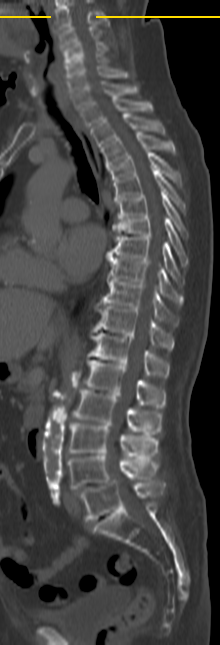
The yellow line on this side view shows where the following axial slice lies.
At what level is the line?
The line crosses the C2 vertebral body.
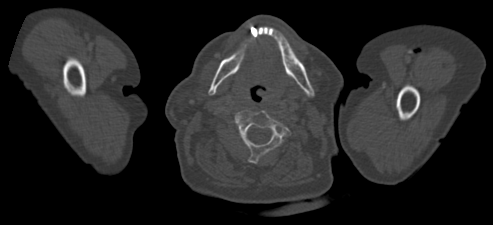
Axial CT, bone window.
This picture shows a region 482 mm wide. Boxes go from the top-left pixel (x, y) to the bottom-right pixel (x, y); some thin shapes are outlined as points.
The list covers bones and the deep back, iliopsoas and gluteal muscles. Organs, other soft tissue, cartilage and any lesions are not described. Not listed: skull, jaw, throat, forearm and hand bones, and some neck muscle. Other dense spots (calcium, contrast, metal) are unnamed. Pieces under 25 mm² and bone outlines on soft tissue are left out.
The C2 vertebra is at (235, 110) to (290, 163). Left humerus: (396, 84) to (419, 121). Right humerus at (63, 56) to (86, 97).